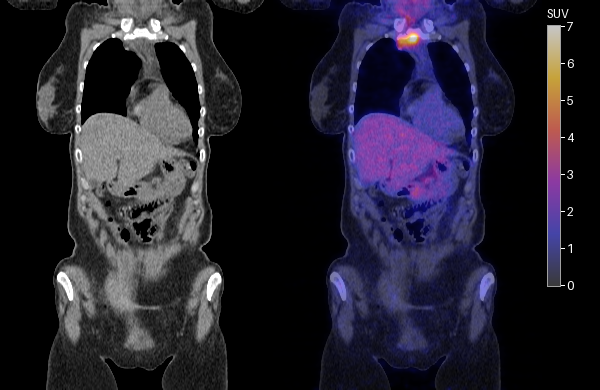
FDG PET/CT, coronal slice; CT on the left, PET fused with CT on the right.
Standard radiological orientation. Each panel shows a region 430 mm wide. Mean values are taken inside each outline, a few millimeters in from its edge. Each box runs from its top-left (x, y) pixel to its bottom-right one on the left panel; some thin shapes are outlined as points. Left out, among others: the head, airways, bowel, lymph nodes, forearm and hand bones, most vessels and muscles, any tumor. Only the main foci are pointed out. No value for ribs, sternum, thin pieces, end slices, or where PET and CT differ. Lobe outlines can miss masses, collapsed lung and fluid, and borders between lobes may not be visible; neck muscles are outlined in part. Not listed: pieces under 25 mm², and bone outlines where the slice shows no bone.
The plane lies in the front part of the trunk.
| Structure | Location | Uptake |
|---|---|---|
| gallbladder | (89, 180) to (100, 186) | - |
| liver | (81, 112) to (181, 186) | SUVmean about 2.4 |
| right middle lobe | (81, 84) to (129, 121) | SUVmean about 0.4 |
| left upper lobe | (154, 43) to (198, 140) | SUVmean about 0.3 |
| right upper lobe | (84, 39) to (141, 87) | SUVmean about 0.4 |
| stomach | (158, 157) to (183, 186) and (109, 182) to (155, 200) | SUVmean about 1.7 |
| myocardium | (168, 107) to (191, 140) | - |
| right atrium | (128, 86) to (134, 96) | - |
| left ventricle | (178, 120) to (184, 130) | - |
| right ventricle | (136, 84) to (179, 143) | SUVmean about 1.5 |
| left iliopsoas | (199, 292) to (206, 320) | - |
| right iliopsoas | (72, 300) to (78, 316) | - |
| left ilium | (206, 272) to (220, 299) | SUVmean about 1.3 |
| right ilium | (57, 272) to (72, 299) | SUVmean about 1.3 |
| left clavicle | (151, 21) to (159, 31) | - |
| right clavicle | (121, 19) to (131, 31) | SUVmean about 2.1 |
| sternum | (125, 28) to (155, 38) | - |
| right ribs | (93, 43) to (99, 50) and (84, 62) to (87, 68) and (81, 82) to (83, 91) and (77, 105) to (80, 111) and (76, 126) to (80, 132) and (76, 150) to (81, 160) | - |
| left ribs | (179, 47) to (184, 51) and (191, 64) to (195, 70) and (198, 86) to (200, 93) and (199, 109) to (203, 115) and (198, 127) to (202, 136) and (199, 150) to (203, 160) | - |
A focus of increased uptake lies in the chest, near the midline, next to the sternum and the right upper lobe, at (124, 34) to (146, 48); peak over SUV 7, where the scale ends. A focus of increased uptake lies in the lower neck or upper chest, near the midline, next to the right clavicle, at (132, 15) to (137, 23); peak SUV 3.6 in this picture.